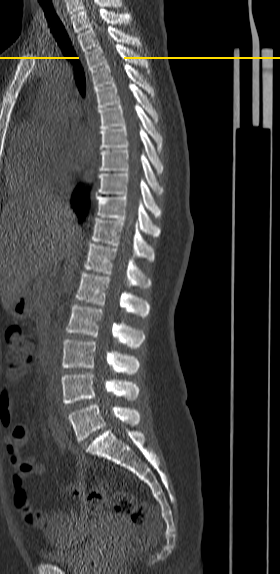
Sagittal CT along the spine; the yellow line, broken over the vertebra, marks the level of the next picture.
The slice is at T3.
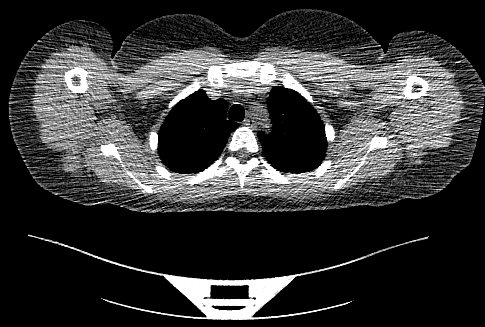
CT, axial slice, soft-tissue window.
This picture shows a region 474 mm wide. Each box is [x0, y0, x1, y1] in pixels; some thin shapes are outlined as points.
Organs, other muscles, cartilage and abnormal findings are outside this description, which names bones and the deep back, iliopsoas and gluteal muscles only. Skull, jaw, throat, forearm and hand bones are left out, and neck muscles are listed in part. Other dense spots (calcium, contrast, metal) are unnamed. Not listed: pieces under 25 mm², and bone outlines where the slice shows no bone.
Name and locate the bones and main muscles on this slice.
| Structure | Location |
|---|---|
| T3 | [230, 127, 257, 152] and [228, 162, 257, 184] |
| part of T4 | [216, 168, 224, 175] and [227, 158, 236, 161] |
| left rib 1 | [283, 74, 312, 101] |
| left rib 2 | [325, 125, 333, 139] |
| left rib 3 | [316, 161, 329, 175] |
| left rib 4 | [260, 159, 289, 183] |
| right rib 1 | [170, 82, 199, 106] |
| right rib 2 | [150, 132, 157, 149] |
| right rib 3 | [157, 166, 168, 178] |
| right rib 4 | [190, 160, 221, 184] |
| sternum | [223, 62, 260, 76] |
| left clavicle | [258, 63, 277, 83] |
| right clavicle | [207, 65, 225, 86] |
| left humerus | [403, 76, 428, 98] |
| right humerus | [65, 68, 87, 93] |
| left scapula | [367, 136, 386, 152] and [334, 156, 365, 188] |
| right scapula | [101, 143, 120, 160] and [127, 172, 151, 191] |
| left paraspinal muscles | [247, 172, 272, 192] |
| right paraspinal muscles | [212, 170, 238, 191] |